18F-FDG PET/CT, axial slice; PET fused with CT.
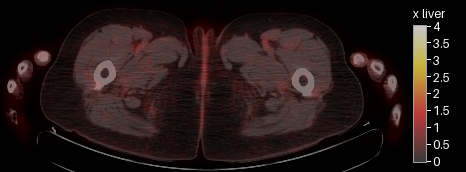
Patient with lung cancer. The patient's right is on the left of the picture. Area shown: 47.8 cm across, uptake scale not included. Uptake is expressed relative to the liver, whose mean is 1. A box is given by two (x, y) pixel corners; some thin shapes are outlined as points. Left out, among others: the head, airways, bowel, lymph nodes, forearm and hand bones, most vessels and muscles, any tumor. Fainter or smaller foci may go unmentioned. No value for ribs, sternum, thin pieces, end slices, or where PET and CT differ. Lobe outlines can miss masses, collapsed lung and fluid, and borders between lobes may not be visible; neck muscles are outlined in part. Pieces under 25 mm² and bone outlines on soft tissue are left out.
Upper thighs.
| Structure | Location | Uptake |
|---|---|---|
| left gluteus maximus | (248, 102)-(316, 133) | about 0.2 x liver |
| right gluteus maximus | (86, 96)-(151, 133) | about 0.2 x liver |
| left femur | (292, 68)-(314, 95) | about 0.2 x liver |
| right femur | (94, 60)-(115, 88) | about 0.3 x liver |